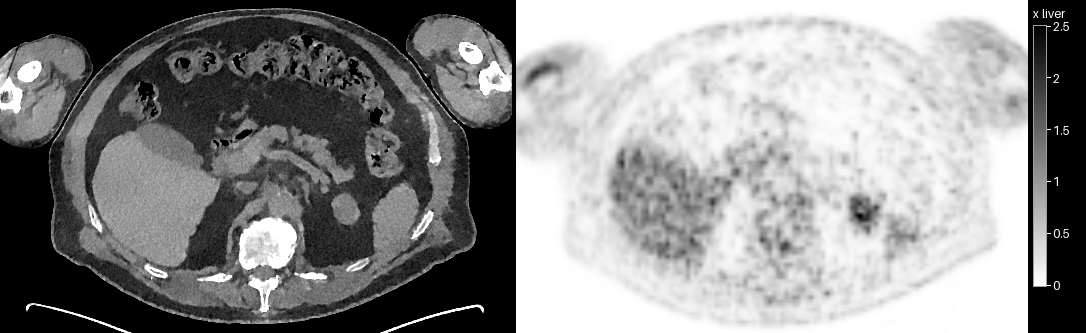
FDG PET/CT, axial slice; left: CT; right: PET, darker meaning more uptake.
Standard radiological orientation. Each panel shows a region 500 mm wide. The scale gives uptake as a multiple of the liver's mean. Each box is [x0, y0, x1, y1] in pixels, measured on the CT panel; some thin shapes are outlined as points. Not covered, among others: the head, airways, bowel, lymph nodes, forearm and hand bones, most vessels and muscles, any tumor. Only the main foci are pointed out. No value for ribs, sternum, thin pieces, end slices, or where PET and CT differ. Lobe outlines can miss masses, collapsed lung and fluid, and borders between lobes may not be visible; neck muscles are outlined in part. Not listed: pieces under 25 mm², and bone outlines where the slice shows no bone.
Abdominal level.
Anatomy and uptake:
Left adrenal: [296, 177, 311, 197]
Gallbladder: [135, 123, 198, 167]; about 0.3 x liver
Left kidney: [330, 192, 361, 225]; about 1.7 x liver
Liver: [92, 132, 217, 265]; mean uptake on this slice 1.1 times the whole liver's mean
Pancreas: [293, 134, 355, 181] and [226, 125, 287, 159]; about 0.4 x liver
Spleen: [373, 188, 418, 248]; about 0.5 x liver
Stomach with its contents: [239, 120, 252, 138]
Aorta: [269, 191, 294, 216]; about 1.0 x liver
IVC: [235, 182, 257, 193]
Portal or splenic vein: outline 270,149 287,149 300,155 326,175 326,182 318,181 287,159 264,158 244,173 236,173 226,164 230,157 260,155; about 0.7 x liver
Left paraspinal muscles: [272, 275, 354, 309]; about 0.4 x liver
Right paraspinal muscles: [172, 283, 257, 308]; about 0.4 x liver
Vertebra: [238, 217, 292, 268] and [250, 280, 278, 311]; about 0.8 x liver
Right ribs: [89, 206, 100, 231] and [144, 264, 166, 277] and [206, 273, 229, 282]
Left ribs: [429, 155, 440, 163] and [411, 210, 433, 239] and [346, 258, 368, 271] and [300, 273, 327, 279]
On PET there is increased uptake at [340, 214, 350, 219], in or next to the left kidney (peak above the display maximum of 2.5 x liver).